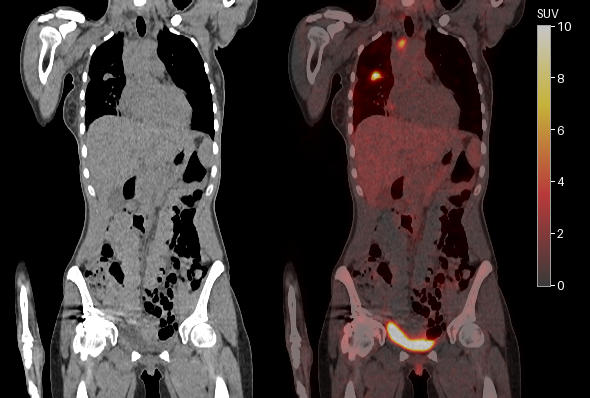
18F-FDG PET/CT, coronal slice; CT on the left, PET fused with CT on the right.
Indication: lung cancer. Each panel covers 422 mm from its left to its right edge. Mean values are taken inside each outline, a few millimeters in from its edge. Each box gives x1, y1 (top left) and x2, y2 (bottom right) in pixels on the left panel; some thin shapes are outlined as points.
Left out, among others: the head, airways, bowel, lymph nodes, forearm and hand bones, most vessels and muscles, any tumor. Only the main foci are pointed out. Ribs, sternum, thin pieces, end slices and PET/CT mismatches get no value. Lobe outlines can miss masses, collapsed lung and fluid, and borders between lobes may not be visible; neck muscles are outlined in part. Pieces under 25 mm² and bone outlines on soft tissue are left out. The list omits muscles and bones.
The plane lies in the front part of the trunk.
On this slice:
Urinary bladder: x1=119 y1=325 x2=162 y2=350; peak above SUV 10, the top of the scale
Gallbladder: x1=108 y1=188 x2=123 y2=209; SUVmean 1.3, below the liver
Liver: x1=87 y1=116 x2=196 y2=206; SUVmean 1.7
Left lower lobe: x1=191 y1=118 x2=212 y2=138
Right lower lobe: x1=100 y1=109 x2=116 y2=115 and x1=86 y1=124 x2=89 y2=127
Right middle lobe: x1=85 y1=77 x2=125 y2=123; SUVmean 1.2, below the liver
Left upper lobe: x1=157 y1=28 x2=212 y2=121; SUVmean 0.4, well below the liver
Right upper lobe: x1=87 y1=34 x2=123 y2=89; SUVmean 1.0 outside the focus, below the liver
Pancreas: x1=138 y1=169 x2=163 y2=190; SUVmean 1.2, below the liver
Spleen: x1=204 y1=141 x2=209 y2=151
Stomach: outline 191,139 194,147 186,161 182,174 172,185 159,191 160,200 158,204 155,204 155,195 160,190 161,178 166,165 175,152; SUVmean 1.2, below the liver
Myocardium: outline 160,84 174,84 184,92 191,107 191,117 186,127 164,125 155,117 152,112 151,98 159,114 168,122 184,124 187,121 187,105 182,96 175,89 161,87
Right atrium: x1=121 y1=81 x2=149 y2=117; SUVmean 1.0, below the liver
Left ventricle: x1=150 y1=86 x2=187 y2=123; SUVmean 1.0, below the liver
Right ventricle: x1=140 y1=105 x2=163 y2=125; SUVmean 0.9, below the liver
Aorta: x1=134 y1=43 x2=156 y2=87; SUVmean 1.1, below the liver
Pulmonary artery: x1=147 y1=58 x2=163 y2=76; SUVmean 1.1, below the liver
There is a focus of increased uptake at the edge of the right upper lobe (peak above SUV 10, the top of the scale), at x1=100 y1=69 x2=115 y2=82. A focus of increased uptake lies in the chest, right of the midline, next to the aorta, at x1=129 y1=38 x2=138 y2=50; peak SUV 6.5 in this picture.